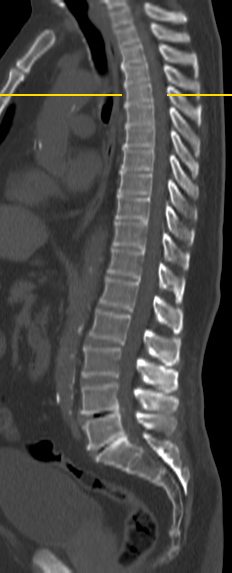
The yellow line on this side view shows where the following axial slice lies.
Level: T5.
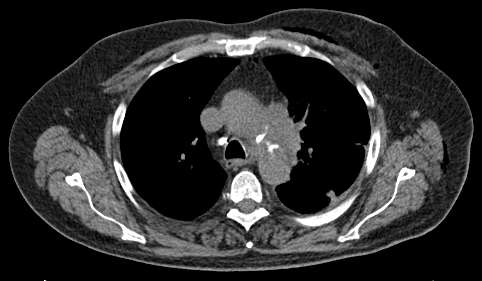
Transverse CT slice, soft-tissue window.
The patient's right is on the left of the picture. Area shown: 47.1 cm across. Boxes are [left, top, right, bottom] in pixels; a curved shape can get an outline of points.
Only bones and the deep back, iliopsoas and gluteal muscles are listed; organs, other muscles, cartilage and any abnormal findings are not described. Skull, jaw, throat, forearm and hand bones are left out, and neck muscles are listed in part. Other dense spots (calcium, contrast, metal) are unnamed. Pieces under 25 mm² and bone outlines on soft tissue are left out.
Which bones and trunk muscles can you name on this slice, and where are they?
Anatomy:
- Part of T4: [247, 242, 251, 247]
- T5 vertebra: [231, 171, 260, 203] and [227, 208, 268, 229]
- Left 3rd rib: [301, 47, 333, 64]
- Left 4th rib: [357, 83, 373, 106]
- Left 5th rib: [366, 133, 379, 173]
- Left 6th rib: outline 349,200 351,200 350,203 339,215 323,223 303,224 286,216 310,219 322,216 342,207
- Right 3rd rib: [149, 54, 182, 76]
- Right 4th rib: [112, 105, 125, 135]
- Right 5th rib: [115, 162, 137, 206]
- Sternum: [225, 38, 257, 55]
- Left scapula: outline 402,168 413,170 414,173 398,184 393,199 360,225 357,237 340,239 391,199
- Right scapula: outline 75,173 79,174 96,210 119,220 120,224 141,235 144,241 122,237 122,229 118,224 97,213 84,190 66,181 68,176
- Left deep back muscles: [254, 220, 291, 246]
- Right deep back muscles: [204, 222, 242, 247]